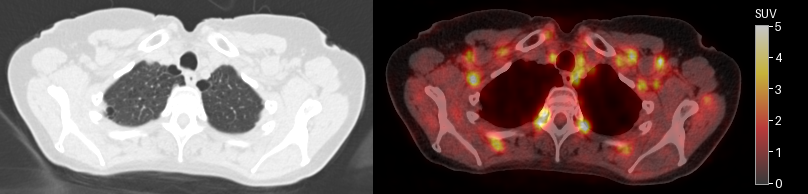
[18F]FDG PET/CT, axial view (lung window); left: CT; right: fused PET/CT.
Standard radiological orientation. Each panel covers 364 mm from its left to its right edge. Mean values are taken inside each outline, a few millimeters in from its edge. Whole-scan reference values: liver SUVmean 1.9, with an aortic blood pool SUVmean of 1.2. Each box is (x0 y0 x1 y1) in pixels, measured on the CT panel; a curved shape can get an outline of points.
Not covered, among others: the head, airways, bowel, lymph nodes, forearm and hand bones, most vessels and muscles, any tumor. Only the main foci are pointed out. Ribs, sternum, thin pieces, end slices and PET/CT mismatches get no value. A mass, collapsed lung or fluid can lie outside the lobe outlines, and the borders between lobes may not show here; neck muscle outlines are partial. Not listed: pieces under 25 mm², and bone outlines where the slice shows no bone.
The slice passes through the thoracic inlet.
Structures:
- Left upper lobe: (197 66 262 134); SUVmean 0.6, well below the liver
- Right upper lobe: (104 61 183 126); SUVmean 0.6, well below the liver
- Left deep back muscles: (186 135 216 155); SUVmean 0.7
- Right deep back muscles: (144 130 176 155); SUVmean 0.7
- Left clavicle: (209 35 238 56); SUVmean 0.9
- Right clavicle: (138 30 168 51); SUVmean 0.8
- Left scapula: outline 308,99 318,101 321,106 306,122 308,161 302,165 300,149 290,144 267,156 253,171 262,156 283,140 299,108; SUVmean 0.8
- Right scapula: outline 50,86 65,91 72,119 98,150 103,166 89,146 74,134 64,138 62,151 56,147 62,133 61,108 48,92; SUVmean 0.9
- Vertebrae (parts of two levels): (169 87 199 105) and outline 174,107 194,107 196,123 203,126 183,143 180,160 177,138 161,123 171,120; SUVmean 1.0
- Right ribs: (114 63 133 77) and (92 93 102 105) and (163 105 170 114) and (91 112 100 123) and (111 132 137 138)
- Left ribs: (241 75 257 88) and (266 101 276 112) and (199 108 205 118) and (261 121 273 134) and (231 141 245 145)
There is a focus of increased uptake in the chest, left of the midline, next to the left upper lobe and the spine (peak above SUV 5, the top of the scale), at (200 118 213 133). A focus of increased uptake lies in the lower neck or upper chest, right of the midline, at (89 71 103 86); peak above SUV 5, the top of the scale. Focal uptake in the lower neck or upper chest, left of the midline, at (278 55 286 70): peak above SUV 5, the top of the scale. Focal uptake in the lower neck or upper chest, right of the midline, next to the spine and the right upper lobe, at (157 107 171 129): peak above SUV 5, the top of the scale. There is a focus of increased uptake in the lower neck or upper chest, left of the midline (peak above SUV 5, the top of the scale), at (239 49 260 66). Focal uptake in the chest, left of the midline, next to the left upper lobe, at (193 53 207 85): peak SUV 4.7 in this picture. At the edge of a vertebra, degenerative change or muscle can take up FDG; infection, inflammation or a tumor can look the same.